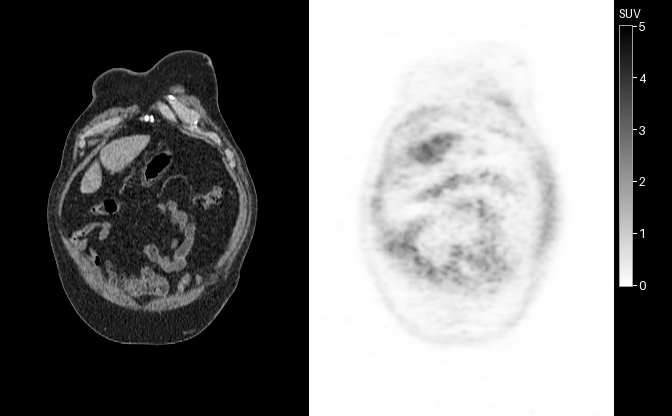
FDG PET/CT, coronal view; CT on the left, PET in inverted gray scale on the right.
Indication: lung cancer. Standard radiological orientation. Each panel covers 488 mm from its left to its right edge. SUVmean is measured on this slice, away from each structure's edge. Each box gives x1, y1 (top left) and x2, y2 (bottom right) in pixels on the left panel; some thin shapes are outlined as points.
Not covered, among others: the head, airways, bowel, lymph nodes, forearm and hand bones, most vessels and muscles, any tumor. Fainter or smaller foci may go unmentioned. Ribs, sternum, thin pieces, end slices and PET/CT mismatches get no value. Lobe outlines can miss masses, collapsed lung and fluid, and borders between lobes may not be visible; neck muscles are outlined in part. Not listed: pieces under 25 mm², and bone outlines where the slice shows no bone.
The plane lies in the front part of the trunk.
Outlined structures:
Liver: x1=100 y1=135 x2=148 y2=171 and x1=81 y1=161 x2=100 y2=192; mean SUV 1.8
Stomach with its contents: x1=140 y1=150 x2=170 y2=185; mean SUV 0.7